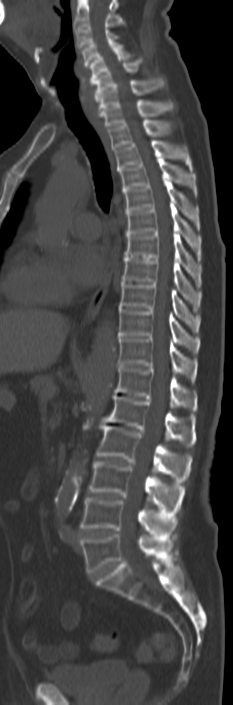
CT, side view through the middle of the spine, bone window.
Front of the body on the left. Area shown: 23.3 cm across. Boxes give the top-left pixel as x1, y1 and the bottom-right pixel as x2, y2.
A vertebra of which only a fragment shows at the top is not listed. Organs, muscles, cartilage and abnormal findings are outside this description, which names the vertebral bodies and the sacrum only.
The vertebral bodies shown are:
C2: x1=73 y1=0 x2=89 y2=29 (only partly shown)
C3: x1=76 y1=30 x2=92 y2=45
C4: x1=83 y1=47 x2=95 y2=59
C5: x1=92 y1=61 x2=104 y2=74
C6: x1=96 y1=75 x2=111 y2=89
C7: x1=96 y1=90 x2=117 y2=107
T1: x1=103 y1=106 x2=122 y2=125
T2: x1=109 y1=126 x2=131 y2=146
T3: x1=115 y1=147 x2=140 y2=166
T4: x1=121 y1=168 x2=147 y2=188
T5: x1=126 y1=189 x2=153 y2=209
T6: x1=128 y1=210 x2=156 y2=233
T7: x1=128 y1=237 x2=158 y2=257
T8: x1=125 y1=261 x2=157 y2=281
T9: x1=122 y1=285 x2=155 y2=308
T10: x1=118 y1=312 x2=152 y2=335
T11: x1=120 y1=339 x2=152 y2=364
T12: x1=118 y1=368 x2=152 y2=395
L1: x1=110 y1=396 x2=147 y2=426
L2: x1=97 y1=426 x2=138 y2=459
L3: x1=91 y1=462 x2=130 y2=493
L4: x1=83 y1=498 x2=122 y2=527
L5: x1=83 y1=535 x2=121 y2=570
Sacrum and coccyx: x1=96 y1=558 x2=206 y2=689